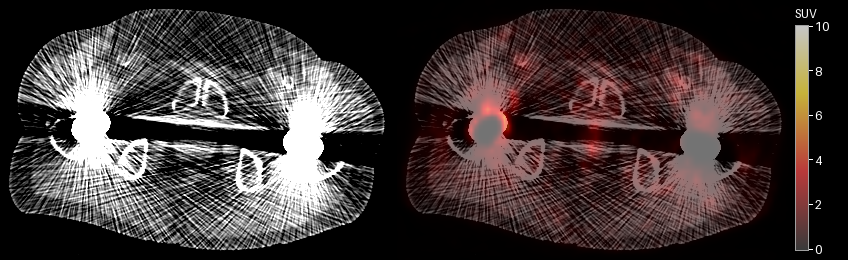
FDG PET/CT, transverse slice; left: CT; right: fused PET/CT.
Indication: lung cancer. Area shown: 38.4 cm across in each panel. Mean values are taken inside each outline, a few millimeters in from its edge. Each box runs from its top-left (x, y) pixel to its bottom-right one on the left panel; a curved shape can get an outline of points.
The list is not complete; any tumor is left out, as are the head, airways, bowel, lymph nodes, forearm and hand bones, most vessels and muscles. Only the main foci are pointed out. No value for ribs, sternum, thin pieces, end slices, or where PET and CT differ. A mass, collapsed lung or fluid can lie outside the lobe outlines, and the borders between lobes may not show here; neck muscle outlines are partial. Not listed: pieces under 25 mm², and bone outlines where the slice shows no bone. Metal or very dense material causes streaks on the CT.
The slice passes through the pelvis.
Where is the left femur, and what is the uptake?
At (282, 122) to (342, 181); SUVmean about 0.2.
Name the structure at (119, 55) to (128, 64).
Right femoral artery.
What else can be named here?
Right hip bone: (100, 138) to (147, 181); SUVmean about 1.1
Left gluteus maximus: (196, 197) to (310, 234); SUVmean about 0.7
Right gluteus maximus: (45, 168) to (165, 228); SUVmean about 0.8
Right pubic body: (172, 78) to (199, 105); SUVmean about 1.3
Right femur: (51, 103) to (110, 161); SUVmean about 0.8 away from the focus
Left pubic bone: (203, 80) to (228, 116); SUVmean about 1.4
Left hip bone: (236, 149) to (267, 191); SUVmean about 1.1
A focus of increased uptake lies at the edge of the right femur, at (102, 113) to (111, 129); peak SUV 5.2 in this picture.